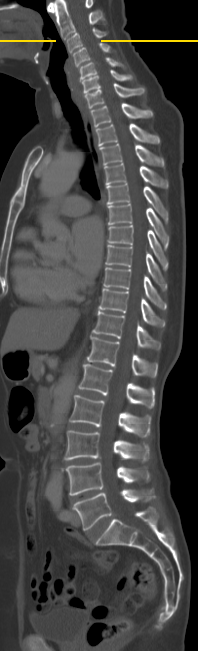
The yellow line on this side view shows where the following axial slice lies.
The line crosses the C3 vertebral body.
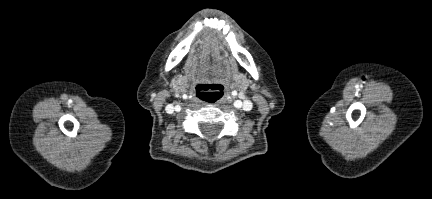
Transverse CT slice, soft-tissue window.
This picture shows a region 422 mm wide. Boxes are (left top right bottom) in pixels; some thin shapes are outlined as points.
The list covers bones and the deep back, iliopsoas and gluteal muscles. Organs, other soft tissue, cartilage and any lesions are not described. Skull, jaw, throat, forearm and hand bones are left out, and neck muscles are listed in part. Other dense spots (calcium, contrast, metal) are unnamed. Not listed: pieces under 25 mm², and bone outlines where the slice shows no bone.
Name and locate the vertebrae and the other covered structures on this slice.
The C3 vertebra is at (185 108 237 136). The left humerus is at (346 102 365 128). The right humerus is at (59 114 78 137).